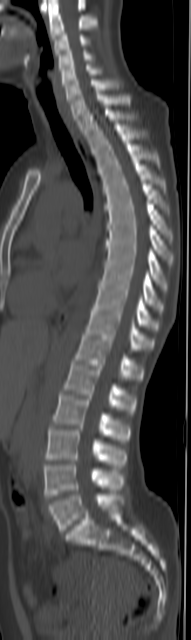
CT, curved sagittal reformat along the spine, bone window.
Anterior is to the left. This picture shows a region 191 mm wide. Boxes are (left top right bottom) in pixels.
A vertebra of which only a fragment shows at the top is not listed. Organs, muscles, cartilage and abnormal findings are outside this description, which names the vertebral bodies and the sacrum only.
The vertebral bodies shown are:
- C2: (48 0 65 39) (only partly shown)
- C3: (54 38 68 49)
- C4: (59 54 72 64)
- C5: (61 69 74 81)
- C6: (66 84 79 96)
- C7: (71 100 86 114)
- T1: (79 115 96 130)
- T2: (88 130 104 149)
- T3: (95 150 116 166)
- T4: (101 168 123 184)
- T5: (104 185 130 204)
- T6: (109 205 134 224)
- T7: (109 225 135 244)
- T8: (108 245 135 264)
- T9: (101 265 131 289)
- T10: (94 290 126 314)
- T11: (86 315 117 339)
- T12: (75 340 110 364)
- L1: (64 365 99 394)
- L2: (55 395 88 424)
- L3: (47 430 79 459)
- L4: (45 465 77 494)
- L5: (49 495 83 529)
- Sacrum and coccyx: (66 510 165 619)